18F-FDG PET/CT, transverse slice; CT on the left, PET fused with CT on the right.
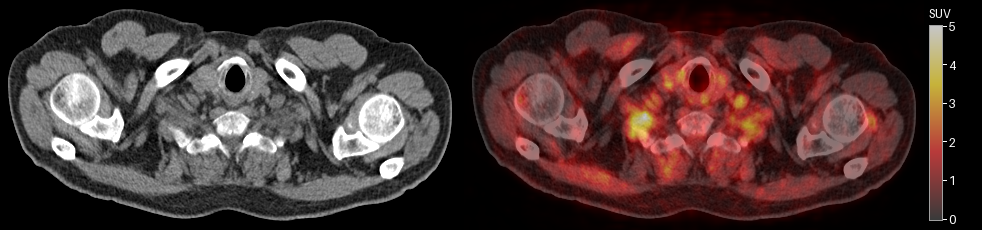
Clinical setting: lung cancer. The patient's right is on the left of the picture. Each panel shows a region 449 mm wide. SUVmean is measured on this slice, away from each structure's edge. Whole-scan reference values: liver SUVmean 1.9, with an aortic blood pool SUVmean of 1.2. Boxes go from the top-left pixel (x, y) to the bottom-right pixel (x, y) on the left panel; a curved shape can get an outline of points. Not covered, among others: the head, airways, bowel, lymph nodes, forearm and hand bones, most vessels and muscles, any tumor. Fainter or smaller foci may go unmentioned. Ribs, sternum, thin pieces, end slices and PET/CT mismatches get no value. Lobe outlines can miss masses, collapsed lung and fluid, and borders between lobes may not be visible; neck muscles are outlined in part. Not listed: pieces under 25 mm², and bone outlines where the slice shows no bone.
The slice passes through the thoracic inlet.
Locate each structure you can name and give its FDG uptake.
The left lobe of the thyroid is at (249, 69) to (264, 100). Right lobe of the thyroid at (209, 74) to (218, 93). The left paraspinal muscles are at (240, 150) to (270, 181), mean SUV 1.4. The right paraspinal muscles are at (191, 153) to (224, 179), mean SUV 1.9. The left clavicle is at (275, 58) to (306, 91), mean SUV 0.7. The right clavicle is at (154, 59) to (189, 88), mean SUV 0.6. Left humerus, (358, 94) to (404, 144), mean SUV 0.5. The right humerus is at (50, 73) to (100, 126), mean SUV 0.7. Left scapula, (333, 126) to (382, 158) and (380, 157) to (403, 178), mean SUV 0.6. Right scapula (76, 109) to (122, 141) and (51, 137) to (74, 159): mean SUV 0.8. The vertebrae (parts of two levels) are at (212, 112) to (248, 134) and (243, 133) to (276, 152) and (186, 135) to (219, 154) and (240, 142) to (250, 150) and (215, 144) to (228, 157), mean SUV 1.3. The right rib is at (176, 133) to (188, 145).
There is a focus of increased uptake in the lower neck, right of the midline, next to a right rib (peak above the display maximum of SUV 5), at (165, 110) to (188, 137). A focus of increased uptake lies in the lower neck, left of the midline, at (271, 95) to (280, 107); SUV up to 3.4 here. Focal uptake in the lower neck, left of the midline, at (278, 119) to (293, 135): SUV up to 3.4 here.